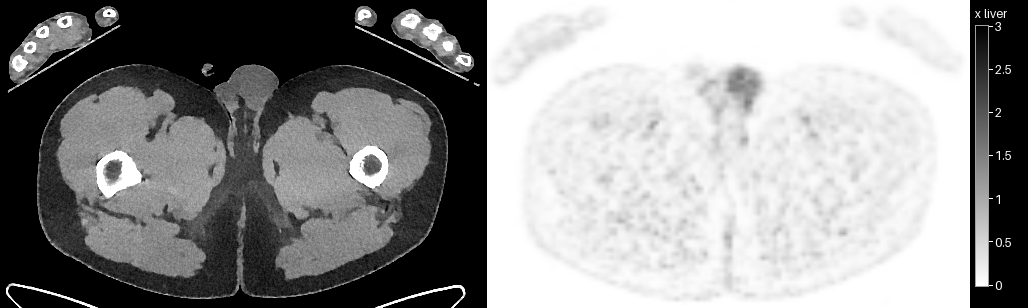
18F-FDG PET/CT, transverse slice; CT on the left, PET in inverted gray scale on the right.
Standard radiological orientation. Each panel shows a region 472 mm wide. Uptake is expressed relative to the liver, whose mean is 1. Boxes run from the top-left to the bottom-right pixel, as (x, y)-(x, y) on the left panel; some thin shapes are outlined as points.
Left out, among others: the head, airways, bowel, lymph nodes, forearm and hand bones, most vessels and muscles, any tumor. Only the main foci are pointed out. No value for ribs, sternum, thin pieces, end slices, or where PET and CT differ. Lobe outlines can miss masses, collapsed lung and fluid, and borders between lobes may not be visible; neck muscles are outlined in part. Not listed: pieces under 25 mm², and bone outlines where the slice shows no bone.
Level of the upper thighs, below the pelvic bones.
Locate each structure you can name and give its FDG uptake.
The left gluteus maximus is at (282, 206)-(394, 274), mean uptake 0.3 times the liver's. Right gluteus maximus (84, 214)-(198, 273): mean uptake 0.2 times the liver's. The left femur is at (349, 144)-(388, 187), mean uptake 0.3 times the liver's. Right femur (96, 150)-(141, 198): mean uptake 0.3 times the liver's.